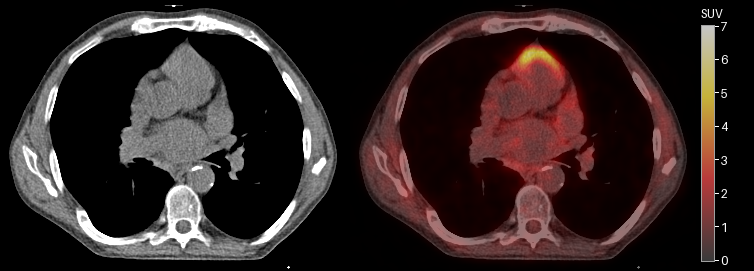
[18F]FDG PET/CT, transverse slice; left: CT; right: fused PET/CT.
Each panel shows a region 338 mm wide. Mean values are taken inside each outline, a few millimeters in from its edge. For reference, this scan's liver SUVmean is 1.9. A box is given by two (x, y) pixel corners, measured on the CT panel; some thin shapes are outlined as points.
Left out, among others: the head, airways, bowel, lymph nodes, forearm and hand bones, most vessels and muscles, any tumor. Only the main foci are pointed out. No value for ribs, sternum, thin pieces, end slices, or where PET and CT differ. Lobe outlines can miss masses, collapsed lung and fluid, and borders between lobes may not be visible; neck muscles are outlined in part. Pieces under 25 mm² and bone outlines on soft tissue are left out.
Chest.
Outlined structures:
Lower lobe of the left lung: (204, 159)-(301, 236); mean SUV 0.3, well below the liver
Lower lobe of the right lung: (62, 157)-(172, 236); mean SUV 0.4, well below the liver
Middle lobe of the right lung: (50, 56)-(135, 170); mean SUV 0.3, well below the liver
Upper lobe of the left lung: (188, 33)-(301, 164); mean SUV 0.2, well below the liver
Upper lobe of the right lung: outline (165, 30) (186, 31) (186, 35) (157, 66) (148, 67) (137, 81) (133, 78) (132, 62) (126, 56) (98, 55) (76, 67) (74, 83) (58, 93) (64, 77) (76, 66) (79, 57) (91, 48) (110, 40) and (59, 164)-(74, 178); mean SUV 0.4, well below the liver
Left atrium: (165, 127)-(201, 156); mean SUV 1.1, below the liver
Right atrium: (132, 77)-(147, 107)
Aorta: (148, 84)-(180, 118) and (187, 167)-(214, 192); mean SUV 1.1, below the liver
Pulmonary trunk: (167, 45)-(212, 101); mean SUV 2.5, above the liver
Pulmonary artery: (122, 140)-(149, 159) and (233, 154)-(244, 170); mean SUV 1.0, below the liver
Left paraspinal muscles: (188, 242)-(224, 253)
Right paraspinal muscles: (139, 241)-(178, 253)
Left scapula: (312, 157)-(325, 174)
Right scapula: outline (24, 147) (35, 155) (38, 171) (49, 180) (57, 193) (56, 196) (50, 194) (41, 178) (27, 165) (23, 154)
Sternum: (147, 16)-(197, 32)
Vertebrae (parts of two levels): (150, 185)-(212, 246) and (178, 239)-(187, 246); mean SUV 1.0
Right ribs: (68, 40)-(97, 63) and (45, 88)-(57, 121) and (50, 151)-(63, 190) and outline (78, 211) (86, 214) (90, 224) (108, 237) (130, 238) (149, 231) (154, 233) (132, 243) (104, 243) (85, 232) (79, 223) and (160, 216)-(165, 223)
Left ribs: (245, 33)-(269, 50) and (282, 73)-(300, 101) and (302, 130)-(309, 159) and outline (293, 202) (294, 206) (288, 218) (274, 235) (261, 243) (250, 244) (260, 239) (262, 234) (278, 220)